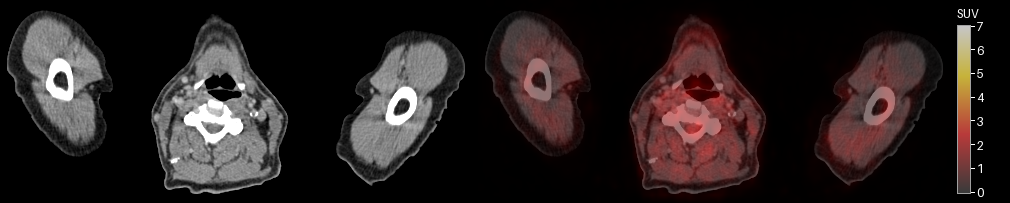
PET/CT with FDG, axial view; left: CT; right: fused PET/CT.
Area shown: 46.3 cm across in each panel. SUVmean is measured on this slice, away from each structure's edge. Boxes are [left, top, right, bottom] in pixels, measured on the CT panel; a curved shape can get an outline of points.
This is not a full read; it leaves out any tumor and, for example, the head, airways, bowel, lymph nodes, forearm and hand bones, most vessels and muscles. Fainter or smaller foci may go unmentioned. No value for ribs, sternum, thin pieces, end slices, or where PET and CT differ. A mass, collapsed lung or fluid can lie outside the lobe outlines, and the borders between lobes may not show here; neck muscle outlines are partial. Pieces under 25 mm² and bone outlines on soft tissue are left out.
The slice passes through the middle of the neck.
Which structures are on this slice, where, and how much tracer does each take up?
| Structure | Location | Uptake |
|---|---|---|
| left humerus | [386, 86, 416, 125] | SUVmean 0.8 |
| right humerus | [46, 58, 72, 100] | SUVmean 0.7 |
| cervical vertebrae (parts of two levels) | [209, 100, 222, 108] and outline 203,104 206,113 215,118 223,116 225,106 232,120 239,118 242,129 236,134 227,131 216,142 206,140 196,125 184,122 189,112 199,114 | SUVmean 1.3 |